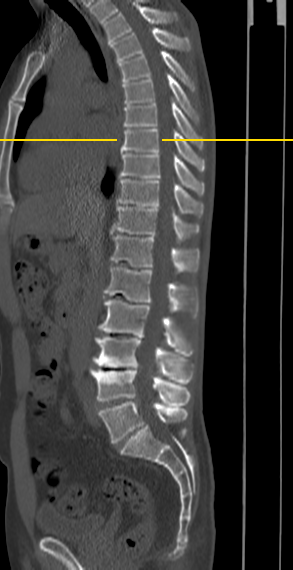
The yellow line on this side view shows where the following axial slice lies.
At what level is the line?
The line runs through the body of T8.
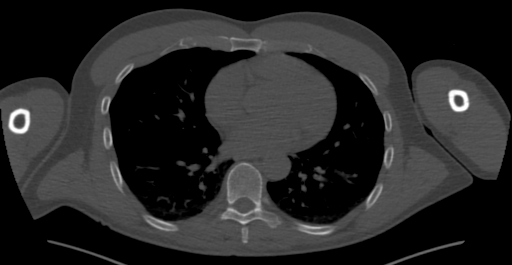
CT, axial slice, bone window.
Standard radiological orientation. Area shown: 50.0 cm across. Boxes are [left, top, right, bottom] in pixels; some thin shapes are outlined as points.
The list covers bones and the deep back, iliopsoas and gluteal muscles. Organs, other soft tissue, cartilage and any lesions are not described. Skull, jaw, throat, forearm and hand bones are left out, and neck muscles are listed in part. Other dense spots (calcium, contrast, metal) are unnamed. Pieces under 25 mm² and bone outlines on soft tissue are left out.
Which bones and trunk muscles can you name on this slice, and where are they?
Anatomy:
- Part of T7: [241, 228, 247, 242]
- T8 vertebra: [220, 163, 277, 227]
- Left 4th rib: [358, 74, 376, 93]
- Left 5th rib: [383, 111, 391, 130]
- Left 6th rib: [385, 146, 393, 167]
- Left 7th rib: [366, 183, 382, 207]
- Left 8th rib: [295, 224, 334, 234]
- Right 3rd rib: [163, 46, 171, 53]
- Right 4th rib: [115, 63, 133, 82]
- Right 5th rib: [101, 97, 110, 113]
- Right 6th rib: [103, 128, 111, 148]
- Right 7th rib: [111, 161, 122, 191]
- Right 8th rib: [143, 215, 177, 230]
- Sternum: [229, 37, 262, 50]
- Left humerus: [448, 88, 469, 112]
- Right humerus: [7, 107, 30, 134]
- Left deep back muscles: [251, 223, 294, 242]
- Right deep back muscles: [197, 222, 239, 242]